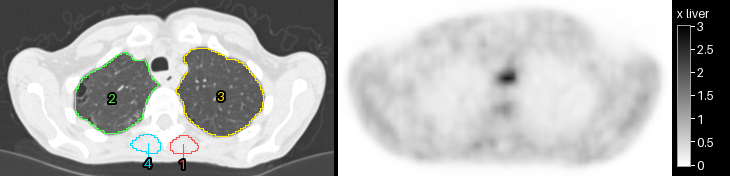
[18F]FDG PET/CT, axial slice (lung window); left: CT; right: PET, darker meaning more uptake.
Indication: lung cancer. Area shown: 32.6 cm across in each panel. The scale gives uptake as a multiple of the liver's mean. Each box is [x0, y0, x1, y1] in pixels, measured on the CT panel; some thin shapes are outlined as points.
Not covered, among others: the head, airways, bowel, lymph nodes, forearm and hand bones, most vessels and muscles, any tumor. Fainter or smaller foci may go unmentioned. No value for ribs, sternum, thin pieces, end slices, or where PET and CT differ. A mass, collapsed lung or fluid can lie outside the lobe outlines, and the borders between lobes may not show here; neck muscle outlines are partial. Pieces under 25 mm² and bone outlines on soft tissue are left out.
Thoracic level.
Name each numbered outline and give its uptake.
1: left paraspinal muscles, about 0.8 x liver
2: upper lobe of the right lung, about 0.3 x liver
3: upper lobe of the left lung, about 0.3 x liver
4: right paraspinal muscles, about 0.9 x liver
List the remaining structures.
Left clavicle: [179, 22, 201, 42]; about 0.5 x liver
Right clavicle: [127, 26, 151, 45]; about 0.5 x liver
Left scapula: outline 299,79 305,81 306,87 294,98 289,118 274,137 276,149 259,151 249,156 252,149 268,141 287,117 293,84
Right scapula: outline 47,117 55,123 66,137 81,142 87,153 85,154 76,145 69,142 53,146 50,141 56,137 57,132 and [27, 83, 46, 115]
Vertebrae (parts of two levels): [152, 88, 174, 102] and outline 172,97 178,102 175,121 164,111 157,115 155,124 163,131 180,125 183,131 169,139 165,147 151,131 136,133 139,126 148,126 152,122 150,105
Right ribs: [96, 48, 120, 67] and [67, 79, 78, 91] and [145, 107, 149, 116] and [66, 109, 74, 122] and [87, 129, 106, 141]
Left ribs: [209, 37, 228, 54] and [247, 62, 262, 79] and [264, 97, 271, 113] and [238, 126, 259, 139]
A focus of increased uptake lies in the chest, near the midline, next to the upper lobe of the left lung and the spine, at [159, 69, 177, 84]; up to 2.7 x liver.